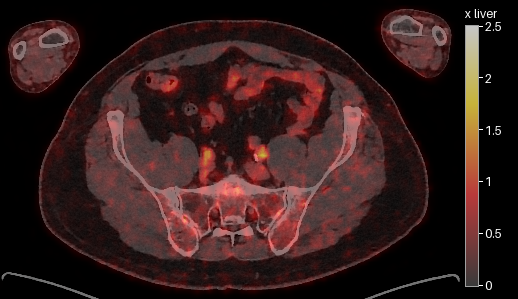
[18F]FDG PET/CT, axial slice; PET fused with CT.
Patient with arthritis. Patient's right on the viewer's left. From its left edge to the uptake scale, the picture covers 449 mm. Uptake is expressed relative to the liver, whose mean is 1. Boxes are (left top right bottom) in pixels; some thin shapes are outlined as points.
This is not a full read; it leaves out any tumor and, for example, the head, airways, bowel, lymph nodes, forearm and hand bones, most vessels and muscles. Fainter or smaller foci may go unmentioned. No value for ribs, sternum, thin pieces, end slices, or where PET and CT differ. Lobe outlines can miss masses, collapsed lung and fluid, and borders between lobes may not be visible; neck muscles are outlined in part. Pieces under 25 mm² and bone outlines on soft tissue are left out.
The slice passes through the pelvis.
| Structure | Location | Uptake |
|---|---|---|
| left iliac artery | (254 146 264 159) | - |
| right iliac artery | (204 148 215 159) | - |
| left iliac vein | (245 162 269 179) | mean uptake 0.7 times the liver's |
| right iliac vein | (197 157 210 173) | - |
| left deep back muscles | (236 237 266 258) | mean uptake 0.3 times the liver's |
| right deep back muscles | (200 237 227 259) | mean uptake 0.3 times the liver's |
| left gluteus maximus | outline 356,211 363,211 363,215 340,238 309,252 297,252 302,239 | mean uptake 0.3 times the liver's |
| right gluteus maximus | outline 102,208 115,211 163,240 169,255 156,255 131,242 103,218 | mean uptake 0.2 times the liver's |
| left gluteus medius | outline 368,128 373,129 380,139 380,184 369,195 326,221 305,229 304,220 310,206 359,156 | mean uptake 0.2 times the liver's |
| right gluteus medius | (85 140 163 230) | mean uptake 0.2 times the liver's |
| right gluteus minimus | (102 128 119 165) | - |
| left iliopsoas | (265 109 344 184) | mean uptake 0.2 times the liver's |
| right iliopsoas | (125 122 196 185) | mean uptake 0.2 times the liver's |
| left ilium | outline 344,105 357,105 362,112 357,125 356,146 350,157 323,179 308,202 296,241 277,255 272,252 268,237 286,212 288,188 310,187 337,157 343,144 | mean uptake 0.5 times the liver's |
| right ilium | outline 116,108 122,110 122,140 130,160 155,187 174,187 177,209 197,236 197,249 191,255 182,255 172,247 159,204 117,157 106,117 109,110 | mean uptake 0.5 times the liver's |
| sacrum | (175 179 287 243) | mean uptake 0.5 times the liver's |